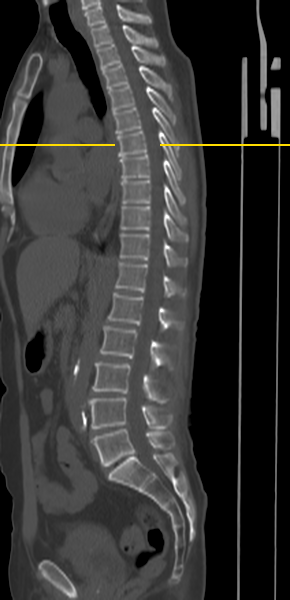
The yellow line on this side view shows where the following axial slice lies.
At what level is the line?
The line crosses the T7 vertebral body.
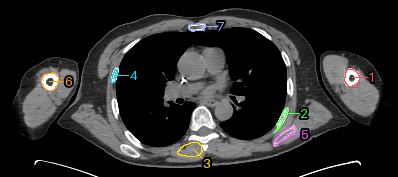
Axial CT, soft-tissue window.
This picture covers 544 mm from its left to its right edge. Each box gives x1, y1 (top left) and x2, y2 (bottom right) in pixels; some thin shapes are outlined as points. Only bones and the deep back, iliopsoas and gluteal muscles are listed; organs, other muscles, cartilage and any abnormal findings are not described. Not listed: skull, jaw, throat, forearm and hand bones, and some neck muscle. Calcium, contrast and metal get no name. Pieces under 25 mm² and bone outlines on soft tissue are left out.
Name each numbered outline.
1: left humerus
2: left 7th rib
3: right deep back muscles
4: right 5th rib
5: left scapula
6: right humerus
7: sternum
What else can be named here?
Part of T6: x1=202 y1=144 x2=206 y2=150
T7 vertebra: x1=191 y1=107 x2=214 y2=130 and x1=189 y1=133 x2=218 y2=142
Left 4th rib: x1=253 y1=28 x2=270 y2=39
Left 5th rib: x1=282 y1=52 x2=290 y2=65
Left 6th rib: x1=287 y1=79 x2=292 y2=95
Right 4th rib: x1=124 y1=39 x2=138 y2=52
Right 6th rib: x1=112 y1=99 x2=119 y2=118
Right 7th rib: x1=125 y1=131 x2=143 y2=148
Right scapula: x1=121 y1=144 x2=138 y2=156
Left deep back muscles: x1=208 y1=140 x2=234 y2=153